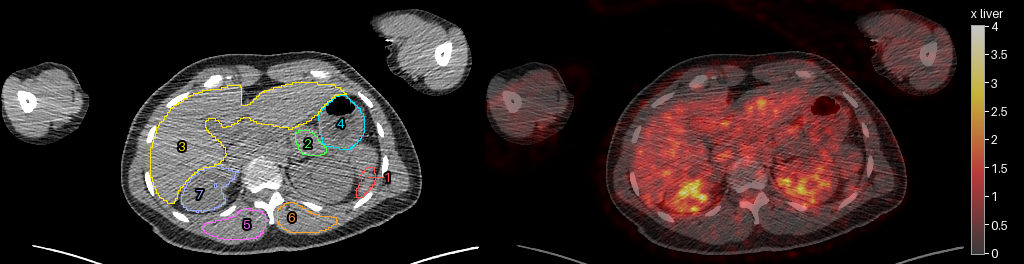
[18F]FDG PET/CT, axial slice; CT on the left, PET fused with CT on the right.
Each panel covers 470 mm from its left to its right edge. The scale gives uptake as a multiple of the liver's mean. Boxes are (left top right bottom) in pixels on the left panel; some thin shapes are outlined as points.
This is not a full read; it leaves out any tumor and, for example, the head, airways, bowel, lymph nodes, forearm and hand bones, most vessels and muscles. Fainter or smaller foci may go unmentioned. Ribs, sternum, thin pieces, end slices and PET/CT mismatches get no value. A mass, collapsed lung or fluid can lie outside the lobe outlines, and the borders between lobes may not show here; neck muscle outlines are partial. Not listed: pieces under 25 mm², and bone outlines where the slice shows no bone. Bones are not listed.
Abdomen.
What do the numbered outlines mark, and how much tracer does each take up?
1: spleen
2: pancreas, mean uptake 0.6 times the liver's
3: liver, here 1.0 times the whole liver's mean
4: stomach, mean uptake 0.8 times the liver's
5: right deep back muscles, mean uptake 0.3 times the liver's
6: left deep back muscles, mean uptake 0.2 times the liver's
7: right kidney, mean uptake 1.8 times the liver's
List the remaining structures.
Left adrenal gland: (293 153 300 160)
Gallbladder: (206 119 223 137)
Left kidney: (290 159 352 203); mean uptake 1.6 times the liver's
Aorta: (265 144 287 161); mean uptake 0.8 times the liver's
Inferior vena cava: (227 142 255 164); mean uptake 1.2 times the liver's
On PET there is increased uptake at (294 178 308 192), (310 179 322 194) and (334 182 344 186), in or next to the left kidney (brightest of these: peak uptake 3.3 times the liver's mean). On PET there is increased uptake at (191 179 222 202) and (205 206 213 212), in or next to the right kidney (brightest of these: peak above 4 times the liver's mean, the top of the scale).